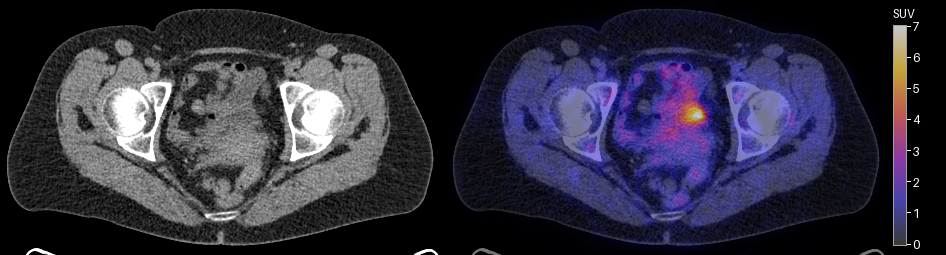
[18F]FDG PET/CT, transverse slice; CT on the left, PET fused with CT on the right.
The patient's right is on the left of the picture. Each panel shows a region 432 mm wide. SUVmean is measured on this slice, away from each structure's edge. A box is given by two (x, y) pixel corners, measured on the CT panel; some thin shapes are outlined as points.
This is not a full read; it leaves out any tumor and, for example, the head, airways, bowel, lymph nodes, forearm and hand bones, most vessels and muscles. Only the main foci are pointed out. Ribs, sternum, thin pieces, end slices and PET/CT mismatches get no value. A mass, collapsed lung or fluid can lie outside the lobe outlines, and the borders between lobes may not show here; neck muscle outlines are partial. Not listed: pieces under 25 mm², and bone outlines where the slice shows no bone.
The slice passes through the pelvis.
Urinary bladder (231, 107)-(257, 123): peak above SUV 7, the top of the scale. Left external iliac or femoral artery at (292, 58)-(301, 67). The right external iliac or femoral artery is at (145, 58)-(153, 65). Left external iliac or femoral vein: (285, 64)-(294, 76). The right external iliac or femoral vein is at (153, 63)-(160, 72). Left gluteus maximus, outline (379, 142) (380, 153) (371, 175) (319, 195) (271, 221) (261, 224) (247, 221) (247, 213) (256, 200) (296, 174), SUVmean 0.8. Right gluteus maximus outline (65, 136) (114, 154) (151, 174) (188, 203) (195, 213) (195, 221) (167, 218) (126, 193) (85, 175) (65, 153): SUVmean 0.8. Left gluteus medius (349, 76)-(382, 149): SUVmean 1.1. Right gluteus medius (59, 66)-(86, 138): SUVmean 1.0. Left gluteus minimus, outline (350, 79) (357, 86) (363, 113) (354, 132) (346, 139) (339, 139) (339, 133) (352, 113) (353, 86), SUVmean 1.2. Right gluteus minimus, outline (87, 94) (103, 125) (104, 132) (108, 136) (102, 135) (82, 110) (82, 99), SUVmean 1.1. Left iliopsoas, (298, 57)-(332, 84), SUVmean 0.9. Right iliopsoas, (119, 57)-(146, 81), SUVmean 0.8. The left hip bone around the acetabulum is at (279, 82)-(332, 161), SUVmean 1.3. Right hip bone around the acetabulum (116, 82)-(172, 161): SUVmean 1.3. The coccyx or lowest sacrum is at (213, 211)-(234, 219). The left femur is at (301, 89)-(343, 134), SUVmean 0.7. Right femur, (106, 86)-(148, 135), SUVmean 0.7.